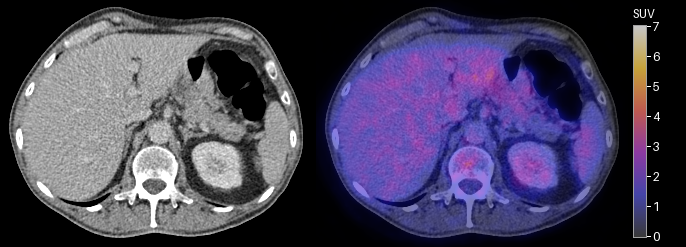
[18F]FDG PET/CT, axial slice; CT on the left, PET fused with CT on the right.
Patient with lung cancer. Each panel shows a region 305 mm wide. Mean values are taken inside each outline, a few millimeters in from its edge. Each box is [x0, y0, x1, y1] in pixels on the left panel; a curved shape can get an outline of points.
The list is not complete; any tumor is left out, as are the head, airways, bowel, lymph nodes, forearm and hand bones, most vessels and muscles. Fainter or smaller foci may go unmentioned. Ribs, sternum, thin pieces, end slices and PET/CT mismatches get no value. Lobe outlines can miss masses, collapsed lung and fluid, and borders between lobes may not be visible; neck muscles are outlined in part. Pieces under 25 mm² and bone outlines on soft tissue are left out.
The slice passes through the abdomen.
Anatomy and uptake:
- Left adrenal gland: [181, 127, 205, 142]
- Right adrenal gland: [123, 124, 137, 155]
- Left kidney: [192, 141, 242, 188]; SUVmean 2.1, similar to the liver
- Liver: [24, 33, 208, 200]; SUVmean 1.9
- Right lower lobe: [83, 198, 102, 205]
- Pancreas: [176, 92, 245, 140]; SUVmean 1.7, similar to the liver
- Spleen: [258, 103, 288, 183]; SUVmean 1.7, similar to the liver
- Stomach: [173, 53, 211, 95]; SUVmean 1.6, below the liver
- Aorta: [149, 121, 172, 143]; SUVmean 1.6, below the liver
- Inferior vena cava: [127, 109, 151, 122]
- Portal and splenic vein: [126, 86, 137, 97] and [129, 61, 138, 71] and [199, 123, 208, 131]
- Left deep back muscles: [159, 204, 220, 229]; SUVmean 0.7
- Right deep back muscles: [87, 203, 148, 228]; SUVmean 0.8
- Left psoas: [181, 172, 183, 183]
- Right psoas: [124, 173, 129, 183]
- Vertebra: outline 150,146 162,147 172,153 177,163 172,186 191,200 175,199 173,205 169,195 158,199 154,210 155,226 150,225 152,207 146,197 136,194 132,203 128,197 115,197 135,188 133,159; SUVmean 2.1
- Right ribs: [46, 53, 54, 66] and [26, 83, 34, 94] and [16, 129, 21, 146] and [38, 181, 51, 195] and [87, 204, 100, 211]
- Left ribs: [270, 68, 275, 77] and [281, 92, 289, 103] and [290, 130, 295, 145] and [260, 187, 272, 200] and [215, 207, 232, 211]